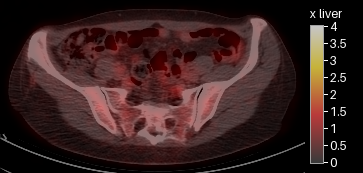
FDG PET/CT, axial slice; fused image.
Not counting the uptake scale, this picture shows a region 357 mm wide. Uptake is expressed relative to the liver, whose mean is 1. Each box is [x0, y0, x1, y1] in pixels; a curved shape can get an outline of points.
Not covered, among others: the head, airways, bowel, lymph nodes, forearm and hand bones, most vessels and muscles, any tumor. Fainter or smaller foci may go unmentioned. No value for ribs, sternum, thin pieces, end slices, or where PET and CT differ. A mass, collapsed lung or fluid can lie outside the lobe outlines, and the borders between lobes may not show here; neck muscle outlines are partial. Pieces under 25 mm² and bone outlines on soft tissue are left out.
The slice passes through the pelvis.
Structures:
Right iliac artery: [116, 63, 121, 69]
Left iliac vein: [186, 72, 197, 81]
Right iliac vein: [116, 70, 123, 78]
Right deep back muscles: [128, 135, 148, 145]
Left gluteus maximus: outline 250,101 255,106 245,119 207,141 193,143 221,114; mean uptake 0.2 times the liver's
Right gluteus maximus: outline 59,105 81,112 105,130 113,141 95,137 72,123 61,114; mean uptake 0.3 times the liver's
Left gluteus medius: outline 268,43 273,45 277,53 277,66 272,77 258,92 218,110 226,91 261,64; mean uptake 0.3 times the liver's
Right gluteus medius: outline 31,67 43,71 82,97 89,111 49,94 35,81 30,72; mean uptake 0.4 times the liver's
Left iliopsoas: [192, 50, 250, 81]; mean uptake 0.3 times the liver's
Right iliopsoas: [60, 58, 119, 86]; mean uptake 0.4 times the liver's
Left ilium: outline 256,18 263,20 266,25 259,34 254,65 222,92 211,117 195,130 202,86 215,81 226,81 246,65 252,48 251,20; mean uptake 0.7 times the liver's
Right ilium: outline 38,32 45,34 46,55 59,73 80,86 101,88 115,124 115,134 97,122 82,93 29,58 29,42; mean uptake 0.7 times the liver's
Sacrum: [102, 87, 199, 144]; mean uptake 0.7 times the liver's